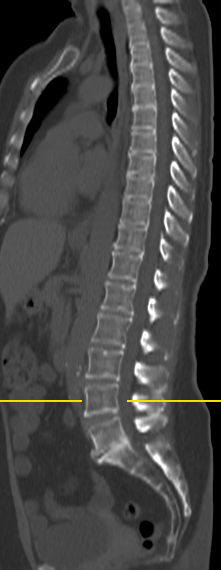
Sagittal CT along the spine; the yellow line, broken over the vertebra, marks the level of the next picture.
Level: L4.
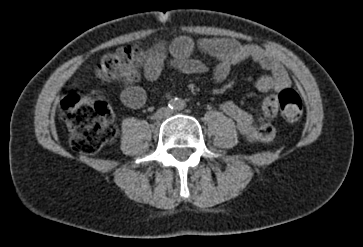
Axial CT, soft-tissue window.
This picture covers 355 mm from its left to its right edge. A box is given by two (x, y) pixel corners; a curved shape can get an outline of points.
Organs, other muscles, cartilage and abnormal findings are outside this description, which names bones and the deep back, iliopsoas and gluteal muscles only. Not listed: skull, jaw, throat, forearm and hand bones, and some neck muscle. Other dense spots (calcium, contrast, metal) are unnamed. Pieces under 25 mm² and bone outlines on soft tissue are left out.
[{"structure": "L4 vertebra", "location": "outline (176, 114) (194, 117) (200, 125) (203, 144) (214, 154) (201, 155) (197, 164) (188, 167) (186, 196) (181, 195) (177, 167) (161, 160) (136, 163) (136, 159) (155, 152) (162, 122)"}, {"structure": "left deep back muscles", "location": "(190, 162)-(249, 206)"}, {"structure": "right deep back muscles", "location": "(116, 167)-(178, 207)"}, {"structure": "left psoas", "location": "(206, 111)-(235, 147)"}, {"structure": "right psoas", "location": "(122, 119)-(152, 155)"}]